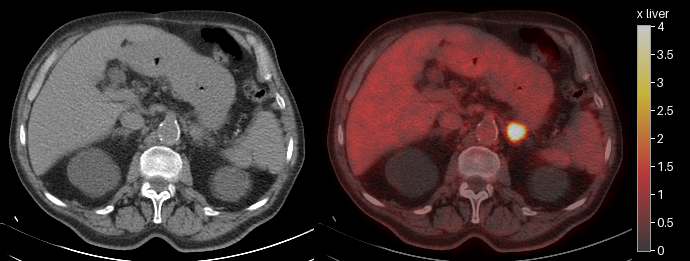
PET/CT with FDG, axial view; left: CT; right: fused PET/CT.
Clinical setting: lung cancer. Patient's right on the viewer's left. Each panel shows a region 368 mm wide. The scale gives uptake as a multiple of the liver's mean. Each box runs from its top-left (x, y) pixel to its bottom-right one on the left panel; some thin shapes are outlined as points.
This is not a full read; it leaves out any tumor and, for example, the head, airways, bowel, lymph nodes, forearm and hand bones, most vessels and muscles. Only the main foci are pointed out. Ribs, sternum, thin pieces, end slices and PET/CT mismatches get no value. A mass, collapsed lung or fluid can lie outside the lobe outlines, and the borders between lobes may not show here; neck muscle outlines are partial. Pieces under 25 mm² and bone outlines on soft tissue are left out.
The slice passes through the abdomen.
Structures:
Left adrenal: (189, 125) to (202, 144)
Right adrenal: (112, 127) to (131, 138)
Left kidney: (242, 181) to (247, 189)
Liver: (28, 25) to (188, 174); here 1.0 times the whole liver's mean
Spleen: (225, 111) to (284, 172); about 0.7 x liver
Stomach with its contents: (138, 49) to (234, 129); about 0.9 x liver; in or next to it: peak above the display maximum of 4 x liver
Aorta: (157, 121) to (179, 143); about 0.8 x liver
IVC: (120, 112) to (143, 129); about 0.9 x liver
Portal or splenic vein: (105, 88) to (136, 102); about 0.7 x liver
Left paraspinal muscles: (163, 199) to (229, 236); about 0.3 x liver
Right paraspinal muscles: (89, 201) to (150, 232); about 0.3 x liver
Left psoas muscle: (183, 165) to (189, 182)
Right psoas muscle: (128, 159) to (136, 180)
Vertebrae (parts of two levels): (141, 146) to (181, 176) and (141, 183) to (148, 195) and (168, 185) to (174, 194) and outline (147, 190) (151, 190) (158, 195) (166, 191) (169, 195) (160, 204) (159, 222) (154, 221) (155, 207) (153, 201) (145, 195)
Right ribs: (20, 126) to (24, 143) and (45, 193) to (64, 206) and (96, 206) to (113, 213)
Left ribs: (277, 94) to (284, 107) and (287, 139) to (292, 159) and (248, 199) to (267, 209) and (204, 208) to (218, 214)